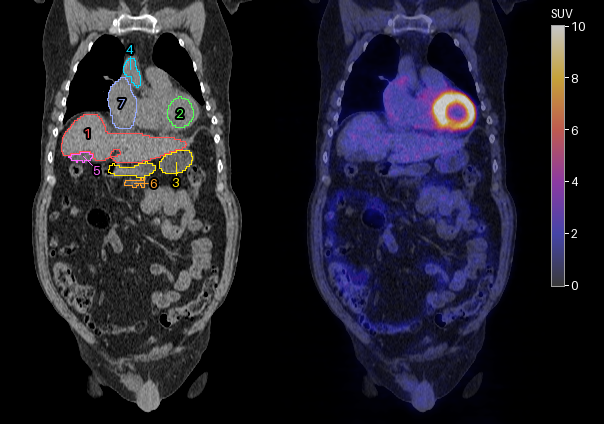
18F-FDG PET/CT, coronal reformat; CT on the left, PET fused with CT on the right.
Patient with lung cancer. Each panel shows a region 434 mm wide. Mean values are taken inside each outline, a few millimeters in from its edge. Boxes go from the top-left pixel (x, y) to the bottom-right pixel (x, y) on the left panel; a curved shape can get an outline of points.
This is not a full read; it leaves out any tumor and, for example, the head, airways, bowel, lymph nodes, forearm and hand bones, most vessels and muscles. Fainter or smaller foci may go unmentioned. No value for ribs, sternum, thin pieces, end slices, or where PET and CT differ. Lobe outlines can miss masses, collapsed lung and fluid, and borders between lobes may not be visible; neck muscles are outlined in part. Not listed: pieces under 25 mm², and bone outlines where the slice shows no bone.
The plane lies in the front part of the trunk.
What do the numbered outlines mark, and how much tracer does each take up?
1: liver, SUVmean 2.1
2: left ventricle, SUVmean 5.4, well above the liver
3: stomach, SUVmean 1.6, below the liver
4: aorta, SUVmean 1.6, below the liver
5: gallbladder, SUVmean 1.2, below the liver
6: pancreas
7: right atrium, SUVmean 2.3, similar to the liver
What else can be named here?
Right middle lobe: (63, 81) to (111, 121); SUVmean 0.5, well below the liver
Left upper lobe: (153, 34) to (203, 104); SUVmean 0.3, well below the liver
Right upper lobe: (71, 36) to (123, 83); SUVmean 0.4, well below the liver
Myocardium: (156, 88) to (199, 132); SUVmean 9.4, well above the liver
Right ventricle: (134, 77) to (172, 132); SUVmean 2.5, above the liver
Pulmonary artery: (145, 68) to (165, 78); SUVmean 1.2, below the liver
Sternum: (117, 15) to (155, 31)
Right ribs: (89, 43) to (92, 50) and (74, 64) to (77, 72) and (65, 81) to (69, 89) and (62, 98) to (65, 106) and (59, 114) to (62, 121) and (53, 128) to (56, 136) and (48, 152) to (51, 162) and (47, 176) to (50, 179)
Left ribs: (178, 39) to (182, 46) and (192, 62) to (195, 70) and (200, 83) to (203, 91) and (206, 101) to (209, 110) and (211, 116) to (216, 123) and (214, 135) to (218, 143) and (218, 161) to (221, 172)